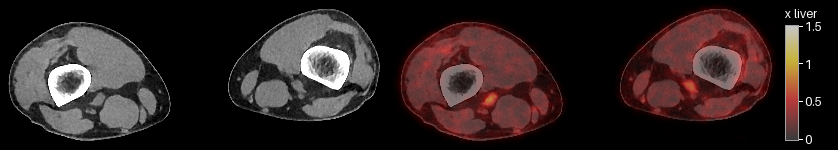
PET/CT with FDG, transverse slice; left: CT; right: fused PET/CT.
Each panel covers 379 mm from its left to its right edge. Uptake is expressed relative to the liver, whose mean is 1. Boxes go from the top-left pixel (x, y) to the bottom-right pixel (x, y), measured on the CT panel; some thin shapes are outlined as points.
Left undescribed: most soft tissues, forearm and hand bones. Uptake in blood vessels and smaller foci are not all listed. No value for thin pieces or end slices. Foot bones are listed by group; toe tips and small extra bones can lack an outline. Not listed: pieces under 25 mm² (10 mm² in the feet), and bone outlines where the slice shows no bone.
Thigh level.
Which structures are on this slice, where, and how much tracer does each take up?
Left femur (301, 45) to (350, 89): mean uptake 0.1 times the liver's. Right femur, (47, 64) to (91, 106), mean uptake 0.1 times the liver's.